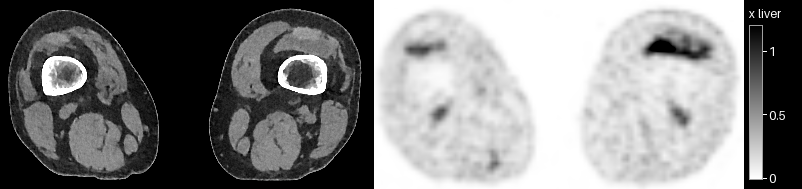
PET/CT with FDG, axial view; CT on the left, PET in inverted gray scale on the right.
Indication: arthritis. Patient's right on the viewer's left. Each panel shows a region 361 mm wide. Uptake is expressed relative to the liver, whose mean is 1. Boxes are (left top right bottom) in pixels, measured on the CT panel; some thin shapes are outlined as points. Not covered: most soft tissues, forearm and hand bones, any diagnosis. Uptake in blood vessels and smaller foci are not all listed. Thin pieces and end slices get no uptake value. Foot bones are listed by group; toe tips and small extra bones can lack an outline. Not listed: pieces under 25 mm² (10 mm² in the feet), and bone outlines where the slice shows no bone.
Thighs.
On this slice:
- Left femur: (278 53 327 94); about 0.1 x liver
- Right femur: (41 55 86 94); about 0.1 x liver
Increased uptake in the left thigh, next to the left femur covers (272 38 334 58) (peak above the display maximum of 1.2 x liver). There is a focus of increased uptake in the right thigh, next to the right femur (up to 0.9 x liver), at (35 47 54 52). Blood vessels and other physiologic uptake can look like this, as can disease.